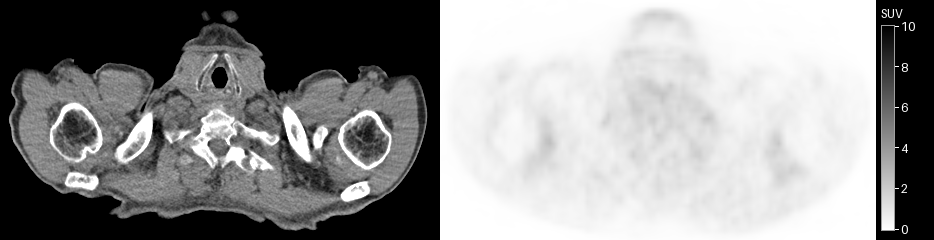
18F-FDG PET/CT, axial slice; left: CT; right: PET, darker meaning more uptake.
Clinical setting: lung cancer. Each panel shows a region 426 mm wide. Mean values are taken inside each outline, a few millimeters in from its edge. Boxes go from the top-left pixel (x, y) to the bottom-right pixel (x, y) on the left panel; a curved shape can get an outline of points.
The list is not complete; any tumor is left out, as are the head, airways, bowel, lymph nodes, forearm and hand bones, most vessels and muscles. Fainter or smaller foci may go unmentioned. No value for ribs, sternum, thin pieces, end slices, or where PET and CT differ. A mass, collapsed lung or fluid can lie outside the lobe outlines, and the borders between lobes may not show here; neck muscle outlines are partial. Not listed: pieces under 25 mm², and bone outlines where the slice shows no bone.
Level of the thoracic inlet.
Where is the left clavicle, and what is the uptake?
At (282, 106) to (314, 162); SUVmean 0.7.
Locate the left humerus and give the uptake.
At (338, 109) to (390, 169); SUVmean 0.4.
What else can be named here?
Left deep back muscles: (223, 166) to (250, 193); SUVmean 1.1
Right humerus: (50, 102) to (102, 162); SUVmean 0.5
Vertebrae (parts of three levels): (201, 109) to (233, 127) and outline (203, 126) (217, 129) (230, 126) (236, 132) (228, 140) (230, 144) (220, 136) (206, 142) (217, 157) (214, 167) (193, 148) (180, 145) (181, 139) (197, 136) and (220, 148) to (236, 167) and (234, 148) to (254, 171); SUVmean 1.3
Left ribs: (243, 127) to (278, 144) and (250, 153) to (271, 168)
Right rib: (166, 131) to (191, 142)
Left scapula: (310, 127) to (346, 166) and (342, 182) to (369, 201); SUVmean 0.8
Right clavicle: (104, 111) to (151, 162); SUVmean 0.8
Right scapula: (66, 172) to (97, 189); SUVmean 0.8
Right deep back muscles: (183, 159) to (210, 187); SUVmean 0.9